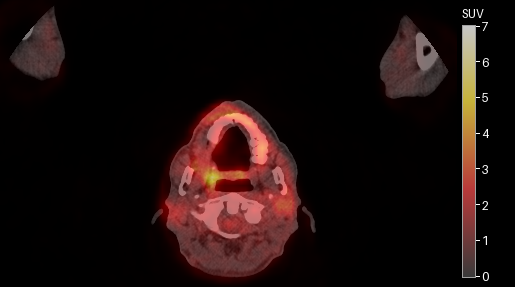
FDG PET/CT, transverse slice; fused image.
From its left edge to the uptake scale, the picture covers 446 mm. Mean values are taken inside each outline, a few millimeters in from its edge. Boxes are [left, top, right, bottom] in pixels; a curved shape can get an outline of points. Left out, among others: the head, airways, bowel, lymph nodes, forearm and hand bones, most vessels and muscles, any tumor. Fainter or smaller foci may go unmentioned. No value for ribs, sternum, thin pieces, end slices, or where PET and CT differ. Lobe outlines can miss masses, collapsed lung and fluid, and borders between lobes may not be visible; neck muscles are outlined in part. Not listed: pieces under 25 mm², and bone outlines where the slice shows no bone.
Level of the upper cervical spine.
The left humerus is at [416, 35, 436, 70], SUVmean 0.3. The cervical vertebrae (parts of two levels) are at outline 230,193 254,200 263,207 259,221 252,222 246,218 247,210 241,207 242,202 231,198 223,200 216,217 217,229 237,236 221,235 192,213 200,216 204,212 200,205 and [227, 200, 237, 213], SUVmean 1.8.
There is a focus of increased uptake at the level of the upper neck, right of the midline, in front of the spine (peak SUV 5.6 in this picture), at [202, 167, 223, 188]. Focal uptake at the level of the upper neck, over 4 cm in front of the spine, near the midline, at [217, 111, 251, 125]: peak SUV 4.0 in this picture. There is a focus of increased uptake at the level of the upper neck, near the midline, in front of the spine (peak SUV 3.7 in this picture), at [230, 171, 243, 178]. Focal uptake at the level of the upper neck, over 4 cm in front of the spine, at [258, 143, 265, 156]: peak SUV 3.6 in this picture.